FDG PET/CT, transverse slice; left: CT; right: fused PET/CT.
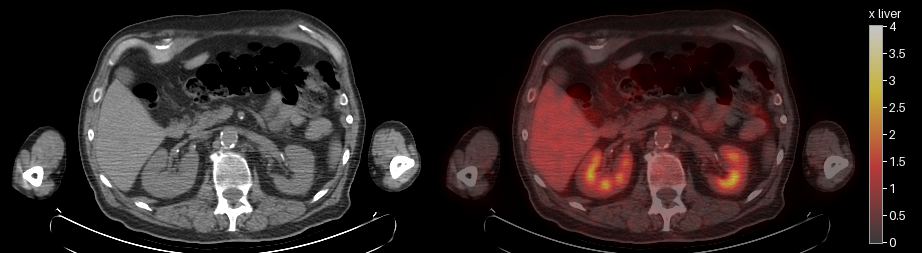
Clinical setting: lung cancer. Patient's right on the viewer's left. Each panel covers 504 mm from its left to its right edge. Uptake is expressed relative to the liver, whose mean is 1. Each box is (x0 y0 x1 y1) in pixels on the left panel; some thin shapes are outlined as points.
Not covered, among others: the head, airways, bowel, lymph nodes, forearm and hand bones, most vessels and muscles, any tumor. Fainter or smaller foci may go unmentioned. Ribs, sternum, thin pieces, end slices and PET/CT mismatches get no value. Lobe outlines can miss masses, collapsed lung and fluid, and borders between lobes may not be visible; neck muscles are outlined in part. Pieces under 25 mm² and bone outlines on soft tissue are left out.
The slice passes through the abdomen.
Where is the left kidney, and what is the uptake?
At (271 145 313 194); mean uptake 1.7 times the liver's.
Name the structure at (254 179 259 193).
Left psoas.
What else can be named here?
Left humerus: (390 155 413 177); mean uptake 0.1 times the liver's
Pancreas: (189 109 221 132); mean uptake 0.5 times the liver's
Right ribs: (94 89 99 100) and (88 130 92 139) and (100 175 109 186) and (135 202 150 210)
Left ribs: (347 115 352 122) and (343 150 349 163) and (313 190 327 200)
Inferior vena cava: (191 131 206 137)
Right kidney: (141 149 198 196); mean uptake 1.6 times the liver's
Vertebrae (parts of two levels): (213 152 251 213) and outline 224,205 232,210 241,206 246,209 246,211 239,213 235,217 233,230 230,229 230,219 228,215 221,212; mean uptake 0.8 times the liver's
Right deep back muscles: (159 207 225 230); mean uptake 0.3 times the liver's
Aorta: (220 127 237 145); mean uptake 0.7 times the liver's
Right humerus: (23 166 42 186); mean uptake 0.1 times the liver's
Gallbladder: (117 67 134 84)
Right psoas: (200 177 210 196)
Left deep back muscles: (239 203 298 230); mean uptake 0.3 times the liver's
Liver: (95 80 166 191) and (190 53 207 67); mean uptake on this slice 1.1 times the whole liver's mean
Spleen: (327 140 340 168)
Increased uptake in or close to the left kidney lies at (286 171 304 186); peak uptake 2.8 times the liver's mean. On PET there is increased uptake at (153 156 163 180) and (168 181 174 188), in or next to the right kidney (highest among them: peak uptake 2.7 times the liver's mean).